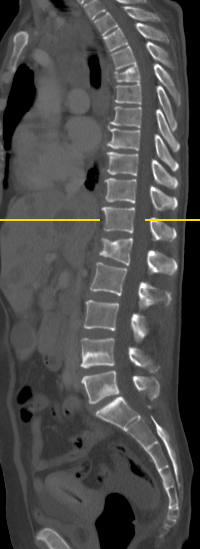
Sagittal CT along the spine; the yellow line, broken over the vertebra, marks the level of the next picture.
The line runs through the body of T12.
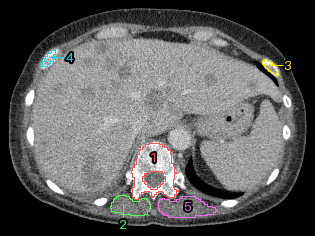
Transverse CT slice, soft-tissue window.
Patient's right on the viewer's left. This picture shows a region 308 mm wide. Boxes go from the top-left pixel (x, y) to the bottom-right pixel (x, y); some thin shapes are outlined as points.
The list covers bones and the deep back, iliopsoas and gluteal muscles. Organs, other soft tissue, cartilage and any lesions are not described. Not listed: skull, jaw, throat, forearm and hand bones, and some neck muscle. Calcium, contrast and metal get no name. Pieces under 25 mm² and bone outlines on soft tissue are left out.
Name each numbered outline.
1: T12 vertebra
2: right deep back muscles
3: left 7th rib
4: right 7th rib
5: left deep back muscles
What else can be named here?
Left 8th rib: (284, 96) to (290, 106)
Left 9th rib: (284, 125) to (289, 137)
Left 10th rib: (268, 169) to (278, 183)
Left 11th rib: (224, 201) to (237, 206)
Left 12th rib: (175, 173) to (182, 185)
Right 8th rib: (27, 90) to (33, 103)
Right 9th rib: (27, 127) to (32, 143)
Right 10th rib: (47, 181) to (61, 192)
Right 11th rib: (94, 198) to (104, 205)
Right 12th rib: (127, 173) to (131, 181)